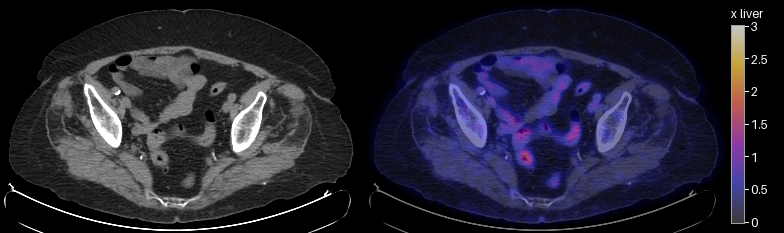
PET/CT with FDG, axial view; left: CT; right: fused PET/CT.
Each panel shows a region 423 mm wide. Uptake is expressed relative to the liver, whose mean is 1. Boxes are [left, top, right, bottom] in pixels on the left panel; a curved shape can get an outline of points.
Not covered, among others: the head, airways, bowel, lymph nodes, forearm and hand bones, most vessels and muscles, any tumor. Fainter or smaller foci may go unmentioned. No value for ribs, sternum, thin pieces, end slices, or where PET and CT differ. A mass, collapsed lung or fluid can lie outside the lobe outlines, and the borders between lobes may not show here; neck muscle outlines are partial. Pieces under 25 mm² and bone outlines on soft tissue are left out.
Pelvic level.
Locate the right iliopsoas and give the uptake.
Outline 85,77 92,78 122,101 123,112 117,115 85,81; mean uptake 0.4 times the liver's.
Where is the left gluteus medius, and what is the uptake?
At [259, 96, 303, 154]; mean uptake 0.3 times the liver's.
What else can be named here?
Left external iliac artery: [228, 94, 235, 101]
Left external iliac vein: [222, 100, 232, 112]
Right gluteus maximus: [58, 145, 149, 203]; mean uptake 0.3 times the liver's
Left gluteus maximus: outline 296,151 297,155 287,169 248,184 217,202 205,201 212,186 234,167 267,156; mean uptake 0.3 times the liver's
Left ilium: [231, 92, 266, 151]; mean uptake 0.4 times the liver's
Coccyx or lowest sacrum: outline 147,191 161,199 165,197 184,200 197,198 190,200 183,206 173,204 164,205 155,197 148,198
Right iliac vein: [123, 98, 130, 108]
Right ilium: [84, 84, 121, 147]; mean uptake 0.6 times the liver's
Right gluteus minimus: outline 74,87 78,90 87,116 102,141 90,135 76,117 70,98 70,90; mean uptake 0.4 times the liver's
Right gluteus medius: [53, 92, 90, 148]; mean uptake 0.4 times the liver's
Left iliopsoas: outline 264,79 270,81 269,87 259,91 247,106 232,117 229,113 230,106 250,87; mean uptake 0.3 times the liver's
Left gluteus minimus: outline 274,96 281,99 280,122 260,145 250,149 268,119 271,99; mean uptake 0.3 times the liver's
Right external iliac artery: [112, 87, 119, 94]